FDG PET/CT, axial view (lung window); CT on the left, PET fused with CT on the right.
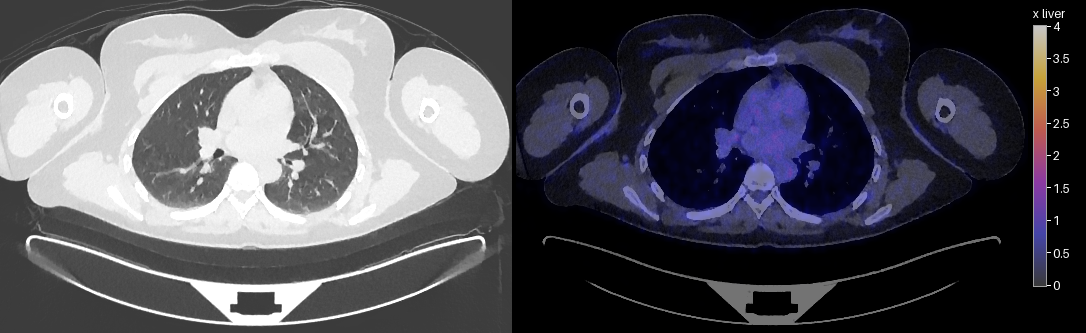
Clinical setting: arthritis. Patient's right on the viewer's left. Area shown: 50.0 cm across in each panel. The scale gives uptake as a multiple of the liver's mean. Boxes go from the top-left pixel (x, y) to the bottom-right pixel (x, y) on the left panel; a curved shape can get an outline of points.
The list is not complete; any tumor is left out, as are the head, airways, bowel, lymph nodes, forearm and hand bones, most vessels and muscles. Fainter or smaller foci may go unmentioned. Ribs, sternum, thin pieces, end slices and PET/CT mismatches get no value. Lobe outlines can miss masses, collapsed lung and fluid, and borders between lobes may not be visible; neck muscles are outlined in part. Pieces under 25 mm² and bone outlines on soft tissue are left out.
Thoracic level.
Outlined structures:
- Left lower lobe: (264, 158) to (354, 215); mean uptake 0.2 times the liver's
- Right lower lobe: (132, 152) to (235, 209); mean uptake 0.2 times the liver's
- Right middle lobe: (143, 132) to (200, 154)
- Left upper lobe: (272, 64) to (358, 175); mean uptake 0.2 times the liver's
- Right upper lobe: outline (244, 66) (251, 67) (251, 71) (226, 92) (214, 128) (204, 126) (197, 132) (159, 132) (146, 141) (142, 149) (145, 154) (132, 157) (141, 129) (179, 86) (199, 73); mean uptake 0.2 times the liver's
- Left atrium: (229, 128) to (268, 153); mean uptake 0.8 times the liver's
- Right atrium: (223, 90) to (237, 110)
- Aorta: (235, 98) to (261, 122) and (259, 159) to (281, 181); mean uptake 0.8 times the liver's
- Junction of the right ventricular outflow tract and the main pulmonary artery: (263, 81) to (288, 118); mean uptake 0.8 times the liver's
- Pulmonary artery: (204, 142) to (214, 152) and (297, 162) to (303, 169)
- Left deep back muscles: (248, 208) to (280, 229); mean uptake 0.3 times the liver's
- Right deep back muscles: (209, 207) to (239, 227); mean uptake 0.3 times the liver's
- Left humerus: (419, 98) to (440, 122); mean uptake 0.2 times the liver's
- Right humerus: (53, 93) to (72, 118); mean uptake 0.2 times the liver's
- Left scapula: (350, 205) to (374, 223)
- Right scapula: (107, 187) to (142, 218)
- Sternum: (229, 53) to (260, 66)
- Vertebrae (parts of two levels): (229, 164) to (257, 185) and (229, 195) to (237, 201) and (245, 195) to (257, 203) and (235, 204) to (248, 217)
- Right ribs: (152, 84) to (179, 112) and (127, 128) to (139, 144) and (124, 154) to (130, 170) and (135, 182) to (146, 201) and outline (226, 185) (229, 192) (213, 211) (193, 218) (171, 217) (171, 213) (175, 211) (192, 211) (209, 204)
- Left ribs: (314, 77) to (347, 113) and (355, 134) to (364, 153) and (355, 165) to (364, 181) and outline (259, 187) (267, 200) (275, 207) (299, 216) (303, 218) (303, 221) (295, 223) (270, 213) (257, 196) (256, 192) and (337, 193) to (350, 209)